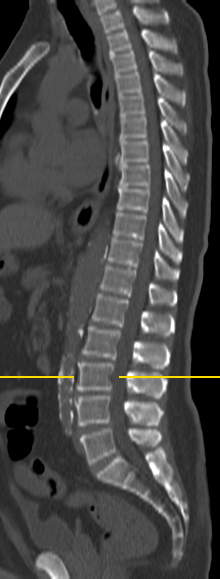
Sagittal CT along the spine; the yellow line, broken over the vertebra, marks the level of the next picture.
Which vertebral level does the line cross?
Level: L3.
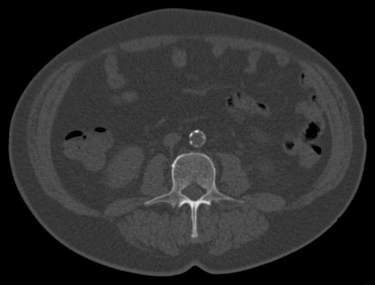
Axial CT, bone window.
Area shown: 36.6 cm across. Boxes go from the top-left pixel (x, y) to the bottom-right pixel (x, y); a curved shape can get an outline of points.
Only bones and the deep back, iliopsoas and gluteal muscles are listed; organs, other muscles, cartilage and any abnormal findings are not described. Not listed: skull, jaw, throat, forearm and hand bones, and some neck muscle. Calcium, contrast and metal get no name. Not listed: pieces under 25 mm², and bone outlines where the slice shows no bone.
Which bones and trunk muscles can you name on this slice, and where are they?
Structures:
- L3 vertebra: outline (189, 153) (202, 153) (211, 159) (215, 189) (232, 199) (200, 203) (195, 210) (197, 236) (192, 236) (192, 208) (186, 202) (180, 206) (166, 201) (144, 202) (170, 192) (173, 160) (180, 154)
- Left deep back muscles: (200, 205) to (262, 252)
- Right deep back muscles: (123, 207) to (189, 252)
- Left psoas: (221, 154) to (248, 192)
- Right psoas: (141, 156) to (165, 193)